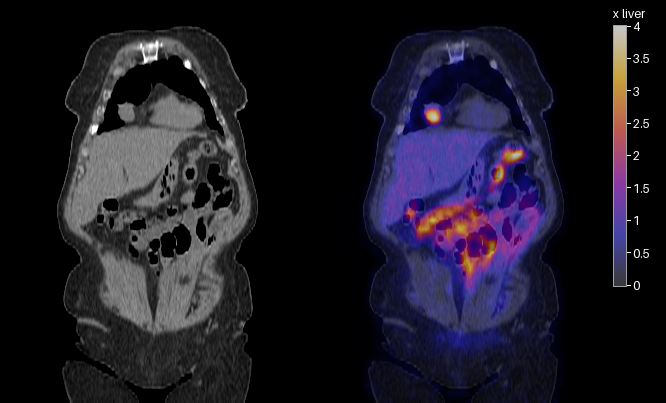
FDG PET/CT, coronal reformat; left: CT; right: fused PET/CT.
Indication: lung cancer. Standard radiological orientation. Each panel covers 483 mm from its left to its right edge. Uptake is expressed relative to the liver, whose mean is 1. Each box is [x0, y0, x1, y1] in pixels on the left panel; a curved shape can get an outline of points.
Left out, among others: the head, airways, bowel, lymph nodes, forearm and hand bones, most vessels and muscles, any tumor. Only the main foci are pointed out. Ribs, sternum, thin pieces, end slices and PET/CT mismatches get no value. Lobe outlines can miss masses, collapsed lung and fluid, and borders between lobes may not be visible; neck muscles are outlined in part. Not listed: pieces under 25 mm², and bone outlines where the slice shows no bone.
The plane lies in the front part of the trunk.
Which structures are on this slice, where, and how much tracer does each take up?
Liver [72, 128, 190, 224]: mean uptake on this slice 0.9 times the whole liver's mean. Right middle lobe, outline 149,87 148,93 141,96 138,102 132,102 131,99 123,99 122,102 118,102 117,99 114,99 113,102 116,103 114,111 118,119 118,127 99,130 97,133 97,128 103,127 104,119 106,118 104,112 112,94 120,94 121,91 148,91, mean uptake 0.3 times the liver's. The left upper lobe is at outline 173,56 176,56 182,62 184,69 187,69 188,72 193,72 195,75 196,80 208,97 215,121 222,128 222,133 217,127 210,127 207,124 206,109 197,99 187,96 186,93 181,93 180,90 174,90 174,87 169,86 165,80 155,80 153,83 151,74 153,62 167,62, mean uptake 0.2 times the liver's. Right upper lobe [113, 66, 149, 93]: mean uptake 0.3 times the liver's. Stomach [137, 156, 178, 208]: mean uptake 0.9 times the liver's; in or next to it: peak uptake 2.8 times the liver's mean. Myocardium: [188, 106, 201, 121]. Right ventricle [152, 94, 194, 130]: mean uptake 0.5 times the liver's. Sternum at [141, 44, 157, 61]. Left ribs: [200, 81, 204, 86] and [210, 100, 215, 105] and [218, 119, 223, 124].
There is a focus of increased uptake in the chest, right of the midline, next to the right middle lobe (peak above 4 times the liver's mean, the top of the scale), at [118, 106, 135, 124].
Further areas of uptake in the abdomen or pelvis: [110, 209, 179, 240], [155, 237, 190, 277], [196, 150, 217, 161], [188, 166, 198, 183] and [100, 209, 107, 218]; brightest of these: peak above 4 times the liver's mean, the top of the scale.